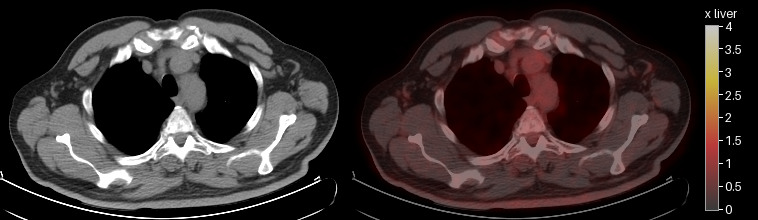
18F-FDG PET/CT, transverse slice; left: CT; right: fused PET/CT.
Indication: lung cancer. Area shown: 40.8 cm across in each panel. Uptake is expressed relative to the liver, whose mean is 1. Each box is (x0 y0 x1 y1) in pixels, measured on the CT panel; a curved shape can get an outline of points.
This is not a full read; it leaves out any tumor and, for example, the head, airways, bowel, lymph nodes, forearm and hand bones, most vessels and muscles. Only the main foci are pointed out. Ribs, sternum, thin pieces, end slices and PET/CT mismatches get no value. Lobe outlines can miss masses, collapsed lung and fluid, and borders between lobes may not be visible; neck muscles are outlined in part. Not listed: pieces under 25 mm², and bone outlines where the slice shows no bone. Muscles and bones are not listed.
Chest.
Left lower lobe at (208 135 230 142). Left upper lobe, (196 54 256 135), mean uptake 0.2 times the liver's. Right upper lobe (93 59 172 154): mean uptake 0.2 times the liver's. Aorta at (181 76 206 110).